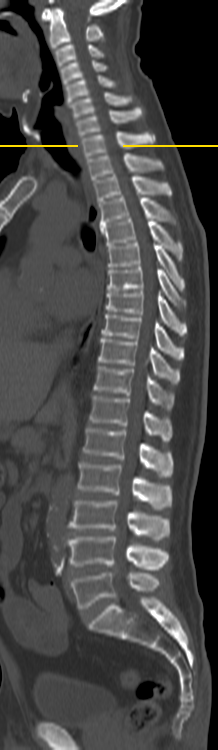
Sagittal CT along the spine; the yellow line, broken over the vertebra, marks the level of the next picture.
The line runs through the body of T1.
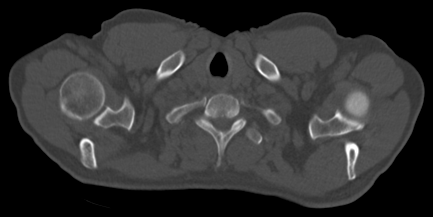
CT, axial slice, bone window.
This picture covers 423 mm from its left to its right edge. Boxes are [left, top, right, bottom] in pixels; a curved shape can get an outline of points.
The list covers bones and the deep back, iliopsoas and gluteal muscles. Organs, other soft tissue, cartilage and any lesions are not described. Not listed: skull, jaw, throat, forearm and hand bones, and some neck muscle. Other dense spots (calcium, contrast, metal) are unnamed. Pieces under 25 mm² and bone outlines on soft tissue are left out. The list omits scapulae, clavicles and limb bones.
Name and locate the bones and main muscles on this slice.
T1: outline 216,94 235,97 238,113 230,118 207,116 205,120 219,131 227,131 242,119 246,122 230,137 218,165 216,140 194,122 203,116 208,100. Part of T2 at [247, 129, 261, 142]. Left rib 1 at [262, 109, 279, 124]. Right rib 1 at [167, 100, 202, 122]. Left paraspinal muscles: [228, 137, 259, 167]. Right paraspinal muscles: [183, 132, 213, 162].